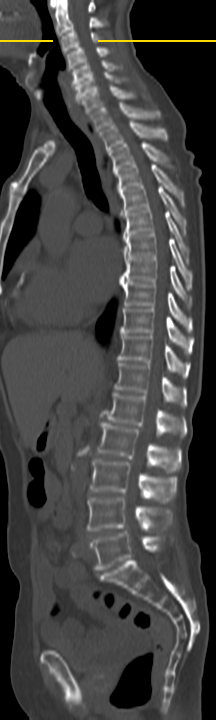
Sagittal CT along the spine; the yellow line, broken over the vertebra, marks the level of the next picture.
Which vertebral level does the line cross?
The line crosses the C3 vertebral body.
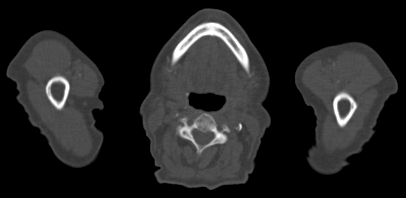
CT, axial slice, bone window.
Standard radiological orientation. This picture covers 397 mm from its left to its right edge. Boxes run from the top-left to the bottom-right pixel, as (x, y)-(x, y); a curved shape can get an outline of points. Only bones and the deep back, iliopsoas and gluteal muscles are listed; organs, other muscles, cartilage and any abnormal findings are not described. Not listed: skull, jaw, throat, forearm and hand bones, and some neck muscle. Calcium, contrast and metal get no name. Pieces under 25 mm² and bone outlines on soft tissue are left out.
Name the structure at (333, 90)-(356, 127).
Left humerus.
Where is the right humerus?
At (45, 74)-(69, 110).
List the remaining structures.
C3 vertebra: outline (203, 113) (213, 117) (217, 130) (221, 131) (225, 125) (228, 132) (222, 131) (224, 143) (211, 144) (199, 155) (196, 145) (183, 138) (177, 127) (183, 126) (180, 121) (183, 117) (187, 117) (186, 124) (192, 125) (194, 119)